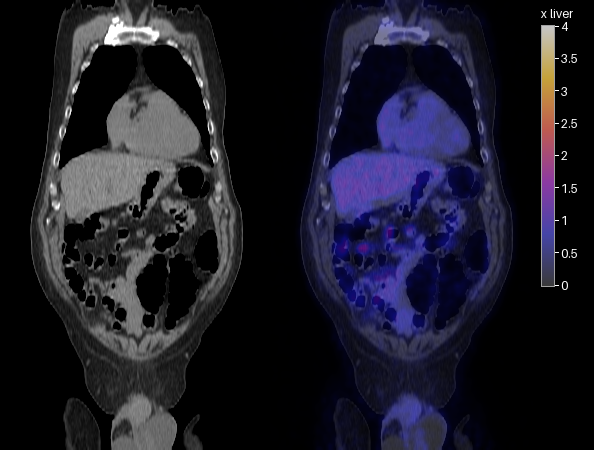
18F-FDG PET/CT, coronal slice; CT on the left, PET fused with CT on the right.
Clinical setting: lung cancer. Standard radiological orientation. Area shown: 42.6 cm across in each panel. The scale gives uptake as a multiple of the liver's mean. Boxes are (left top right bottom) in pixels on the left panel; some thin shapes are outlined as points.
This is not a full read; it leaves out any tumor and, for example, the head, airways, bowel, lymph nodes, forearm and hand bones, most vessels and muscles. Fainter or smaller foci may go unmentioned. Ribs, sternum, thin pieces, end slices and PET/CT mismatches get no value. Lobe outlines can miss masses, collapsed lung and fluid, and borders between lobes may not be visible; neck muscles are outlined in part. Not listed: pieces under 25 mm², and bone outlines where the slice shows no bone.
The plane lies in the front part of the trunk.
The gallbladder is at (75 209 91 224), mean uptake 0.6 times the liver's. Liver, (61 153 163 218), here 0.9 times the whole liver's mean. Right lower lobe at (59 162 63 165). The right middle lobe is at (61 97 116 161), mean uptake 0.1 times the liver's. Left upper lobe, outline 149,47 172,47 173,50 179,53 182,61 187,62 201,94 209,137 209,155 207,147 204,146 202,140 199,125 191,118 188,109 183,108 177,99 174,99 167,90 163,90 162,86 159,86 149,77 144,61 145,50 148,50, mean uptake 0.1 times the liver's. Right upper lobe, (75 47 135 102), mean uptake 0.1 times the liver's. The stomach is at (126 162 175 218), mean uptake 0.7 times the liver's. The myocardium is at (165 116 200 152), mean uptake 0.6 times the liver's. Right atrium (106 97 132 146): mean uptake 0.8 times the liver's. The left ventricle is at (177 125 195 146), mean uptake 0.8 times the liver's. Right ventricle (128 91 184 158): mean uptake 0.7 times the liver's. Right clavicle at (113 19 118 21). The sternum is at (115 22 154 43). Right ribs: (92 44 96 49) and (82 62 88 68) and (73 84 77 93) and (65 106 71 118) and (59 128 65 136) and (53 153 59 165). Left ribs at (166 41 176 46) and (184 56 190 65) and (196 78 202 86) and (204 100 209 108) and (208 122 212 133) and (210 150 217 161).